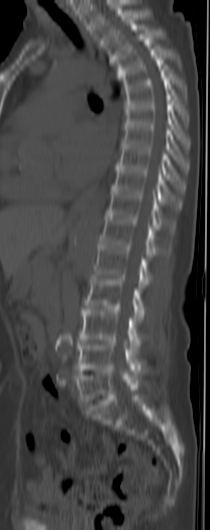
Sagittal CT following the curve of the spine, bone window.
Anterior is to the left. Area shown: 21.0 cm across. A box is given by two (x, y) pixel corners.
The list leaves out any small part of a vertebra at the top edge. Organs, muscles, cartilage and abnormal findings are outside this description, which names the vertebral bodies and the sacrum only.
Vertebral bodies, top to bottom:
C7: (73, 0)-(87, 11) (cut by the top edge)
T1: (83, 9)-(99, 26)
T2: (93, 23)-(113, 39)
T3: (106, 38)-(127, 56)
T4: (117, 53)-(140, 74)
T5: (123, 70)-(148, 89)
T6: (127, 85)-(153, 104)
T7: (126, 105)-(154, 124)
T8: (126, 130)-(153, 149)
T9: (120, 150)-(148, 169)
T10: (115, 175)-(144, 194)
T11: (108, 200)-(139, 219)
T12: (103, 220)-(133, 244)
L1: (96, 250)-(127, 274)
L2: (88, 280)-(121, 309)
L3: (81, 310)-(116, 339)
L4: (79, 345)-(113, 369)
L5: (79, 370)-(112, 399)
Sacrum and coccyx: (86, 395)-(183, 504)